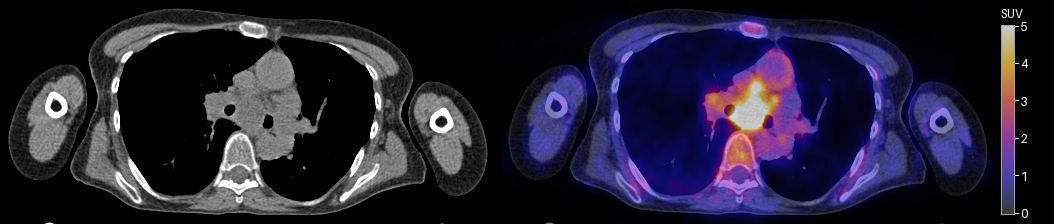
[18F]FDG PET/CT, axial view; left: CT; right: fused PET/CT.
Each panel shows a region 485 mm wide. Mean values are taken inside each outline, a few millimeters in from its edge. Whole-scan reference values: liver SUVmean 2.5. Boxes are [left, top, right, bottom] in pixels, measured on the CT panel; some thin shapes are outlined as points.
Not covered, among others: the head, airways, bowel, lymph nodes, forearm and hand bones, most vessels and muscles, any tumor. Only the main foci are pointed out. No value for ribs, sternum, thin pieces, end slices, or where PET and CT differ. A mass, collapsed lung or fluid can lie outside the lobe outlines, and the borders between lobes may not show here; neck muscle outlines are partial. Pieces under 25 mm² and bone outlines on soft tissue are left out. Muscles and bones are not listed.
Chest.
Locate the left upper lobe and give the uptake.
At [279, 38, 375, 172]; SUVmean 0.4, well below the liver.
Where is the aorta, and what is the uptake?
At [255, 51, 291, 89] and [255, 134, 284, 160]; SUVmean 2.0, below the liver.
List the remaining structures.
Right upper lobe: [118, 30, 271, 135]; SUVmean 0.5, well below the liver
Right lower lobe: [123, 113, 238, 194]; SUVmean 0.8, well below the liver
Left lower lobe: [260, 142, 344, 200]; SUVmean 0.5, well below the liver
Pulmonary artery: [275, 91, 298, 143]; SUVmean 1.6, below the liver
There is a focus of increased uptake in the chest, near the midline, next to the aorta and the pulmonary artery (peak above SUV 5, the top of the scale), at [228, 80, 276, 132]. Focal uptake in the chest, right of the midline, next to the right upper lobe, at [209, 96, 215, 101]: peak SUV 3.7 in this picture.